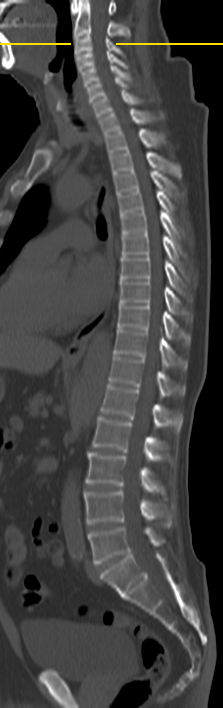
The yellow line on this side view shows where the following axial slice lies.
The line crosses the C3 vertebral body.
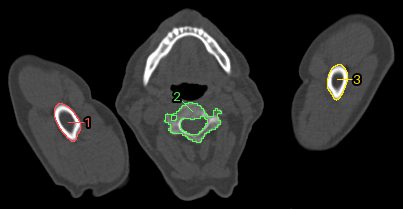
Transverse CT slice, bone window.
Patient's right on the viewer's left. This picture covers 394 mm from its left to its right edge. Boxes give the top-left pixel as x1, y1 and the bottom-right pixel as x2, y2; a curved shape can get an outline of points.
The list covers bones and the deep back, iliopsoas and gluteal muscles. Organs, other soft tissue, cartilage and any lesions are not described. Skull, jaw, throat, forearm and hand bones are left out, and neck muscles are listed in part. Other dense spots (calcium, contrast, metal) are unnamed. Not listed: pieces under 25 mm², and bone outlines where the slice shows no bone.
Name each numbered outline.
1: right humerus
2: C3 vertebra
3: left humerus